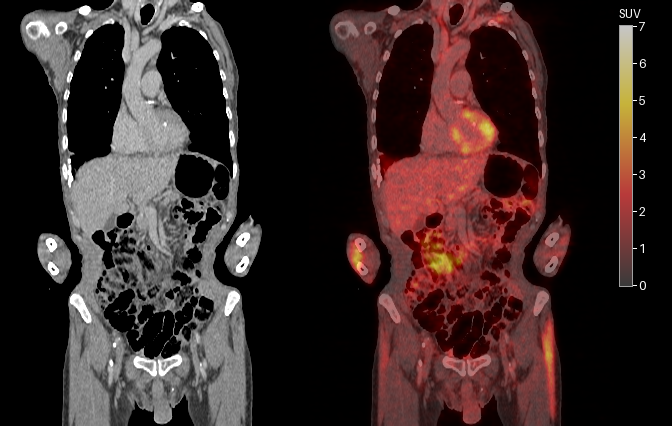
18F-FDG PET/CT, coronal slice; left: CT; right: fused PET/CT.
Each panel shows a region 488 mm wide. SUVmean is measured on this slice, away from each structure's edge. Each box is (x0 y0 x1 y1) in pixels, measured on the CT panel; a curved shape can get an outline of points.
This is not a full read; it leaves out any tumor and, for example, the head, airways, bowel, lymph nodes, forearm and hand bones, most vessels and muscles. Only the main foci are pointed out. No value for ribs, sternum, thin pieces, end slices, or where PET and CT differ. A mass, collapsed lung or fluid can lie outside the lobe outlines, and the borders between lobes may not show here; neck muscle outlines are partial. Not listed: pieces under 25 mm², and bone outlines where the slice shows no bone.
The plane lies in the middle of the trunk.
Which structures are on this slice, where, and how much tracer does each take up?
Outlined structures:
Gallbladder: (104 214 116 230); SUVmean 1.7, below the liver
Liver: (71 154 178 235); SUVmean 2.1
Left lower lobe: (188 126 231 172); SUVmean 0.4, well below the liver
Right lower lobe: (68 131 109 168) and (71 171 73 174); SUVmean 0.5, well below the liver
Right middle lobe: (66 98 119 144); SUVmean 0.4, well below the liver
Left upper lobe: (157 26 227 138); SUVmean 0.4, well below the liver
Right upper lobe: (68 23 123 100); SUVmean 0.4, well below the liver
Pancreas: (136 212 149 232) and (166 188 180 200); SUVmean 1.7, below the liver
Stomach: (171 152 212 196); SUVmean 0.5, well below the liver
Left thyroid lobe: (153 6 158 18)
Right thyroid lobe: (134 0 139 23)
Myocardium: outline 159,109 170,109 180,114 189,128 189,136 186,142 177,149 167,149 166,151 154,149 145,136 143,126 148,129 160,145 175,145 180,140 183,129 178,120 167,113 157,113 156,111; SUVmean 2.9, above the liver
Right atrium: (112 105 142 151); SUVmean 1.6, below the liver
Left ventricle: (143 113 182 145); SUVmean 2.7, above the liver
Right ventricle: (133 131 153 151); SUVmean 1.8, similar to the liver
Aorta: (122 41 160 121); SUVmean 1.4, below the liver
Left external iliac or femoral artery: (193 330 200 342)
Left femoral artery: (203 360 205 365)
Right femoral artery: (108 360 111 372)
Right external iliac or femoral artery: (113 336 119 344)
Left external iliac or femoral vein: (190 338 199 369); SUVmean 1.3, below the liver
Right external iliac or femoral vein: (115 342 123 372); SUVmean 1.4, below the liver
Portal and splenic vein: (139 205 155 217) and (161 197 169 204)
Pulmonary artery: (140 69 160 95); SUVmean 1.4, below the liver
Right gluteus minimus: (77 315 79 322)
Left iliopsoas: (202 306 225 367); SUVmean 0.9
Right iliopsoas: (88 317 111 371); SUVmean 0.9
Left pubic bone: (159 355 181 376); SUVmean 1.5
Left ilium: (224 291 238 314); SUVmean 1.1
Right ilium: (70 293 91 322); SUVmean 1.2
Right pubic bone: (133 357 156 376); SUVmean 1.4
Left clavicle: (192 2 202 12)
Right clavicle: (79 6 89 14)
Right humerus: (26 21 48 38); SUVmean 0.6
Right scapula: (56 23 65 33); SUVmean 0.8
Right ribs: (104 19 112 23) and (85 30 91 37) and (74 51 79 59) and (66 73 71 82) and (63 90 69 98) and (63 109 65 121) and (63 135 67 149) and (63 163 65 177)
Left ribs: (179 21 191 29) and (200 32 206 38) and (213 51 217 59) and (220 69 224 80) and (223 88 227 97) and (226 107 231 117) and (229 131 234 145) and (232 163 236 175)
Focal uptake in or next to an elbow, forearm or hand, at (44 251 51 265): peak SUV 4.7 in this picture. Focal uptake in the lower neck or upper chest, left of the midline, next to a left rib, at (188 17 191 20): peak SUV 3.0 in this picture.
There is increased uptake outside the named organs at (121 253 142 271), (237 351 241 359) and (147 259 150 262) (brightest of these: peak SUV 5.5 in this picture).